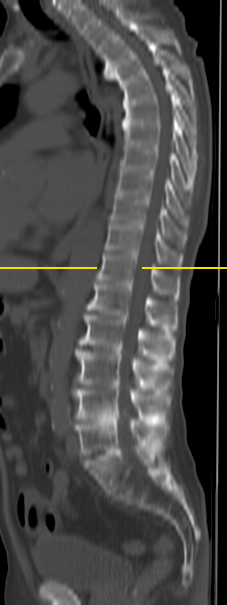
Sagittal CT along the spine; the yellow line, broken over the vertebra, marks the level of the next picture.
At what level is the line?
The slice is at T12.
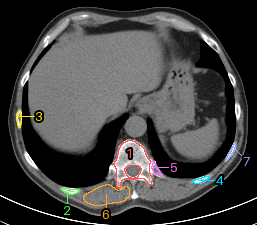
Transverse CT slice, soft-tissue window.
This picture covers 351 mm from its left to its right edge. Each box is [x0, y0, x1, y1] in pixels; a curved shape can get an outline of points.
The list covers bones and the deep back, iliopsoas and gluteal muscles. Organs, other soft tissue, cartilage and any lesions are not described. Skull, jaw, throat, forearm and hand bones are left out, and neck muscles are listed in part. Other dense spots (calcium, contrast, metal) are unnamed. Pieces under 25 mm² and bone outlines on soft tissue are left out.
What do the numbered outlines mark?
1: T12 vertebra
2: right 11th rib
3: right 9th rib
4: left 11th rib
5: left 12th rib
6: right deep back muscles
7: left 10th rib
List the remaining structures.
Part of T11: [132, 192, 136, 198]
Left 7th rib: [210, 42, 219, 53]
Left 8th rib: [228, 74, 235, 86]
Left 9th rib: [235, 104, 239, 119]
Right 8th rib: [21, 72, 28, 85]
Right 10th rib: [25, 152, 36, 169]
Right 12th rib: [107, 165, 114, 177]
Left deep back muscles: [139, 180, 188, 200]